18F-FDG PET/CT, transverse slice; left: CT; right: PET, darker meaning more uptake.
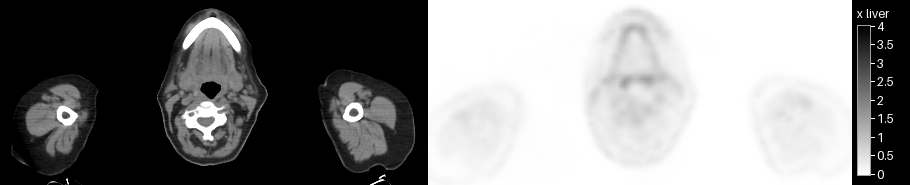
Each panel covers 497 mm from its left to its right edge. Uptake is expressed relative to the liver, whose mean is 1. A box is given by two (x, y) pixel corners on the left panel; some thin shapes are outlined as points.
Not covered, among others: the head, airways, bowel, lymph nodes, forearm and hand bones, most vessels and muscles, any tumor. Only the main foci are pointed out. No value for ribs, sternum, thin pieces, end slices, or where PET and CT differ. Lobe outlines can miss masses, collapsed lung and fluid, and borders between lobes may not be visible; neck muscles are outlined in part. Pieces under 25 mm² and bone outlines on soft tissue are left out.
Level of the upper cervical spine.
The left humerus is at (344, 103)-(363, 121), mean uptake 0.4 times the liver's. Right humerus (57, 106)-(76, 124): mean uptake 0.4 times the liver's. Cervical vertebrae (parts of two levels): (202, 102)-(212, 105) and (182, 106)-(225, 139).
A focus of increased uptake lies at the level of the upper neck, left of the midline, in front of the spine, at (215, 78)-(222, 80); peak uptake 1.5 times the liver's mean. A focus of increased uptake lies at the level of the upper neck, right of the midline, in front of the spine, at (195, 79)-(199, 84); peak uptake 1.5 times the liver's mean.